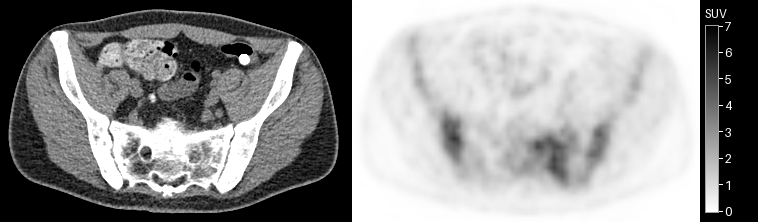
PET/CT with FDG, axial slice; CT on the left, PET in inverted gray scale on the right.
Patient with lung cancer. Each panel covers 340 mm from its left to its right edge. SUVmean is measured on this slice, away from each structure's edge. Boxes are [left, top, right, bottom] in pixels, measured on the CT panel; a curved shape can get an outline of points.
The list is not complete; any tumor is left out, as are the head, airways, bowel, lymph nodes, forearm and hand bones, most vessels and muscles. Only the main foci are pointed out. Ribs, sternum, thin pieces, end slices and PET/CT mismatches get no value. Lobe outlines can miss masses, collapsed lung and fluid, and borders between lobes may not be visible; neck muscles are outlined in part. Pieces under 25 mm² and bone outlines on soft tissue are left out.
The slice passes through the pelvis.
Outlined structures:
Left iliac artery: [212, 69, 219, 78]
Right iliac artery: [131, 77, 139, 84]
Left iliac vein: [206, 88, 219, 105]
Right iliac vein: [131, 85, 142, 96]
Right paraspinal muscles: [137, 185, 154, 193]
Left gluteus maximus: outline 291,146 297,146 299,152 288,164 250,189 241,190 255,166; mean SUV 0.7
Right gluteus maximus: outline 46,140 90,168 104,184 92,184 58,164 44,149; mean SUV 0.6
Left gluteus medius: outline 311,73 319,77 321,101 310,130 283,142 264,158 254,161 258,143 266,129 302,98 306,79; mean SUV 0.8
Right gluteus medius: [28, 71, 93, 162]; mean SUV 0.6
Left gluteus minimus: outline 300,56 304,57 308,69 302,93 281,116 269,121 291,90 292,73; mean SUV 0.8
Right gluteus minimus: outline 48,49 53,51 57,79 76,108 77,115 61,104 49,87 44,72 44,56; mean SUV 0.7
Left iliopsoas muscle: [214, 48, 285, 119]; mean SUV 0.9
Right iliopsoas muscle: [72, 51, 128, 113]; mean SUV 0.8
Left iliac bone: outline 291,42 299,43 301,52 294,62 287,96 259,126 256,144 239,181 231,189 221,192 217,183 228,162 234,138 232,131 262,107 285,62; mean SUV 2.1 away from the focus
Right iliac bone: outline 55,31 67,33 68,52 80,92 98,113 107,117 114,164 120,176 117,189 101,175 89,141 88,122 61,85 58,57 51,39; mean SUV 1.9 outside the focus
Sacrum: [111, 122, 233, 195]; mean SUV 1.9 away from the focus
Focal uptake in the right iliac bone, at [92, 121, 108, 151]: SUV up to 5.5 here. Focal uptake in the sacrum, at [182, 137, 212, 177]: SUV up to 5.2 here. Focal uptake in the left iliac bone, at [244, 131, 249, 136]: SUV up to 4.4 here.